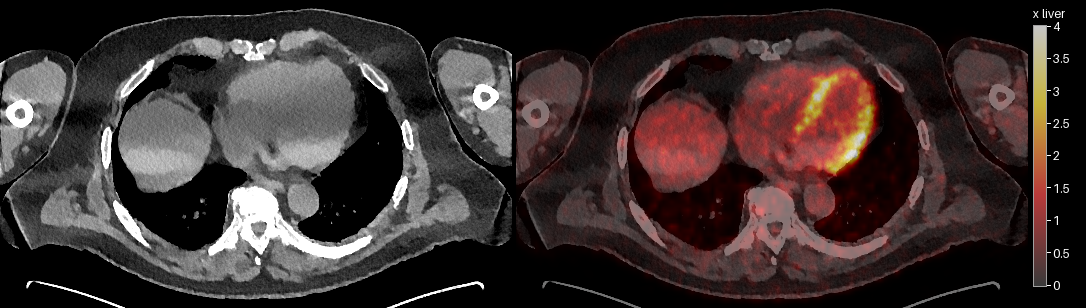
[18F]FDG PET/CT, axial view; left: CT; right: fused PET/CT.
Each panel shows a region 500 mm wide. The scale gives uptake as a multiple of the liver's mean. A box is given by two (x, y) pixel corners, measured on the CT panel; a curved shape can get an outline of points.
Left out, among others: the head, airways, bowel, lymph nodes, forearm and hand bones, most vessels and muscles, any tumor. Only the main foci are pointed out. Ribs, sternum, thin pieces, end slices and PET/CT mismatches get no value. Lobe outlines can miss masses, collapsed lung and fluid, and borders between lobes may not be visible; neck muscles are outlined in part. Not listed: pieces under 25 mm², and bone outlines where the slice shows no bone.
Level of the lung bases and upper abdomen.
Liver at (116, 97)-(212, 191). Lower lobe of the left lung: (299, 120)-(403, 242). The lower lobe of the right lung is at (110, 134)-(244, 250). The middle lobe of the right lung is at outline (164, 62) (168, 62) (163, 73) (165, 81) (153, 85) (124, 107) (136, 86) and (176, 56)-(211, 65). Upper lobe of the left lung: (365, 80)-(395, 125). The heart muscle is at outline (318, 63) (339, 67) (350, 81) (354, 113) (339, 154) (325, 165) (308, 168) (298, 163) (310, 160) (328, 148) (345, 111) (345, 87) (333, 74) (321, 73) (308, 84) (280, 127) (276, 146) (269, 139) (268, 130) (289, 90), about 2.1 x liver. Left atrium at (277, 152)-(294, 163). Right atrium (214, 106)-(263, 160): about 0.8 x liver. The left ventricle is at (277, 74)-(345, 162), about 1.3 x liver. Right ventricle (228, 60)-(316, 134): about 0.8 x liver. Aorta (287, 185)-(318, 216): about 0.7 x liver. IVC: (226, 152)-(251, 167). Left paraspinal muscles (266, 243)-(313, 271): about 0.3 x liver. Right paraspinal muscles (208, 244)-(253, 274): about 0.3 x liver. Left humerus (474, 83)-(499, 108): about 0.3 x liver. Right humerus (4, 99)-(33, 127): about 0.3 x liver. The sternum is at (244, 43)-(263, 60). Vertebrae (parts of three levels): (232, 187)-(287, 243) and (248, 237)-(268, 253) and (255, 257)-(259, 263). The right ribs are at outline (149, 61) (153, 61) (150, 71) (130, 93) (121, 96) (124, 86) and (101, 127)-(110, 168) and outline (115, 201) (133, 220) (139, 229) (140, 236) (148, 245) (144, 245) (138, 240) (121, 222) (115, 211) and outline (235, 214) (241, 223) (227, 245) (210, 255) (204, 254) (228, 229). Left ribs at (361, 64)-(387, 91) and (401, 120)-(413, 149) and (394, 177)-(407, 206) and outline (280, 215) (301, 237) (321, 246) (338, 247) (361, 238) (370, 239) (344, 256) (318, 256) (292, 244) (276, 223).